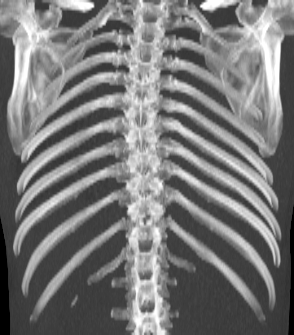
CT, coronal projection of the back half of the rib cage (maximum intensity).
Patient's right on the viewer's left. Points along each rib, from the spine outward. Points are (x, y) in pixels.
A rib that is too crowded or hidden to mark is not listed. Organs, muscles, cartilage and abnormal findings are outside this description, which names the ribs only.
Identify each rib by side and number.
Right rib 1: (124, 7) (102, 11)
Right rib 2: (122, 17)
Right rib 3: (118, 39) (97, 39)
Right rib 4: (116, 58) (95, 60) (73, 74)
Right rib 5: (114, 77) (93, 82) (71, 93)
Right rib 6: (112, 99) (91, 106) (70, 117)
Right rib 7: (112, 124) (92, 131) (71, 142)
Right rib 8: (113, 147) (92, 155) (72, 166)
Right rib 9: (115, 170) (94, 177) (74, 191)
Right rib 10: (116, 195) (96, 207) (75, 222)
Right rib 11: (117, 226) (96, 242) (75, 260)
Right rib 12: (117, 261) (96, 276)
Left rib 1: (182, 10) (201, 18)
Left rib 2: (179, 23)
Left rib 3: (176, 44) (196, 47)
Left rib 4: (174, 64) (194, 70) (214, 81)
Left rib 5: (172, 84) (192, 92) (212, 105)
Left rib 6: (171, 105) (191, 113) (212, 128)
Left rib 7: (171, 124) (192, 137) (213, 151)
Left rib 8: (171, 146) (193, 158) (215, 173)
Left rib 9: (172, 168) (194, 183) (216, 197)
Left rib 10: (174, 195) (196, 212) (217, 226)
Left rib 11: (175, 227) (196, 246) (217, 262)
Left rib 12: (175, 259)